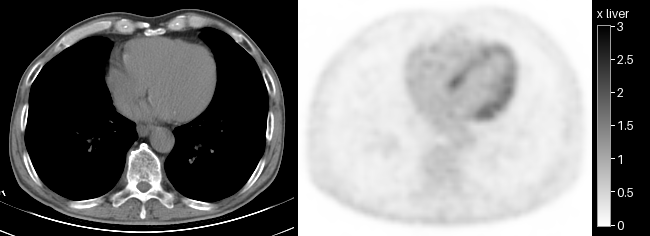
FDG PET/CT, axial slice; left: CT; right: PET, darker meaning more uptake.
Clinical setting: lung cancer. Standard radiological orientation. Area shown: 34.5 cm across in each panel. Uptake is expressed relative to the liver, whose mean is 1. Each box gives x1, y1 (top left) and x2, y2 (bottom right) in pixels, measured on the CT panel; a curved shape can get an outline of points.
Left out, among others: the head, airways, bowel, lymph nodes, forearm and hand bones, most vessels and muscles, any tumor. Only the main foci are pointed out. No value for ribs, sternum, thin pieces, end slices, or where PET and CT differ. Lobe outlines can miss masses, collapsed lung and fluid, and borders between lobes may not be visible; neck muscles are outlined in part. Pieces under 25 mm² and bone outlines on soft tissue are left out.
The slice passes through the chest.
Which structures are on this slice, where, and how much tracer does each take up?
Anatomy and uptake:
Left lower lobe: x1=165 y1=77 x2=267 y2=202; mean uptake 0.2 times the liver's
Right lower lobe: x1=25 y1=63 x2=137 y2=199; mean uptake 0.2 times the liver's
Right middle lobe: x1=49 y1=37 x2=111 y2=77; mean uptake 0.1 times the liver's
Left upper lobe: x1=201 y1=28 x2=260 y2=94; mean uptake 0.1 times the liver's
Myocardium: outline 194,45 206,46 214,53 218,64 218,82 211,101 199,114 187,120 178,120 173,116 197,105 210,86 212,63 208,55 203,51 193,52 169,77 158,83 150,94 147,86 177,55; mean uptake 1.3 times the liver's
Left atrium: x1=132 y1=97 x2=171 y2=120; mean uptake 0.7 times the liver's
Right atrium: x1=106 y1=53 x2=145 y2=113; mean uptake 0.7 times the liver's
Left ventricle: x1=151 y1=52 x2=211 y2=114; mean uptake 0.9 times the liver's
Right ventricle: x1=125 y1=38 x2=193 y2=85; mean uptake 0.7 times the liver's
Aorta: x1=149 y1=127 x2=174 y2=152; mean uptake 0.7 times the liver's
Left deep back muscles: x1=147 y1=201 x2=188 y2=218; mean uptake 0.4 times the liver's
Right deep back muscles: x1=100 y1=201 x2=139 y2=218; mean uptake 0.4 times the liver's
Vertebrae (parts of two levels): x1=112 y1=148 x2=172 y2=207 and x1=141 y1=208 x2=145 y2=218; mean uptake 0.6 times the liver's
Right ribs: x1=26 y1=63 x2=41 y2=83 and x1=21 y1=105 x2=27 y2=130 and x1=24 y1=154 x2=38 y2=182 and x1=73 y1=197 x2=101 y2=208
Left ribs: x1=263 y1=71 x2=274 y2=94 and x1=266 y1=114 x2=272 y2=140 and x1=247 y1=161 x2=263 y2=187 and x1=183 y1=199 x2=217 y2=210